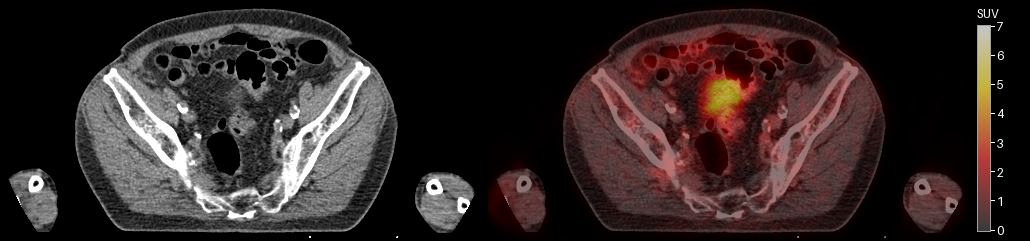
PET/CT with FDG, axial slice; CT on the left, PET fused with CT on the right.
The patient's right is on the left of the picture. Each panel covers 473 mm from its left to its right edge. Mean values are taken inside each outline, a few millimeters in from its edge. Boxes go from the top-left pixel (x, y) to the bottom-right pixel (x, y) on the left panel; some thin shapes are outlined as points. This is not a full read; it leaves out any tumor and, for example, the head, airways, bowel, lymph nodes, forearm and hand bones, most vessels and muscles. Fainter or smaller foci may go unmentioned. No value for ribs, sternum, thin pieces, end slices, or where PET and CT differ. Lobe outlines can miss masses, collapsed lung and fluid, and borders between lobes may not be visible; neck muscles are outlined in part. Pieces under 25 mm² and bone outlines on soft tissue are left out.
Pelvis.
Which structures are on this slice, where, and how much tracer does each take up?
Left iliac artery: (289, 105) to (299, 117). Right iliac artery: (178, 101) to (186, 112). Left iliac vein at (281, 115) to (294, 127). Right iliac vein at (183, 111) to (194, 121). Left gluteus maximus outline (363, 148) (368, 151) (365, 166) (342, 206) (302, 217) (284, 215) (289, 205) (348, 167): mean SUV 0.5. Right gluteus maximus (104, 161) to (202, 217): mean SUV 0.5. Left gluteus medius, outline (374, 90) (382, 93) (382, 109) (371, 140) (353, 157) (331, 171) (317, 175) (318, 165) (330, 148) (364, 117), mean SUV 0.6. The right gluteus medius is at outline (90, 96) (97, 98) (106, 120) (119, 134) (141, 155) (162, 168) (162, 177) (149, 177) (114, 161) (103, 160) (96, 149) (87, 115), mean SUV 0.6. The left gluteus minimus is at outline (366, 79) (373, 82) (374, 89) (362, 114) (337, 140) (326, 143) (327, 136) (354, 106) (358, 88), mean SUV 0.7. Right gluteus minimus outline (101, 87) (108, 88) (123, 117) (151, 148) (151, 154) (135, 146) (116, 126) (101, 100): mean SUV 0.6. Left iliopsoas muscle, (298, 65) to (351, 121), mean SUV 0.7. Right iliopsoas muscle, (127, 76) to (176, 121), mean SUV 0.8. The left iliac bone is at outline (357, 62) (368, 67) (369, 74) (360, 82) (348, 114) (326, 136) (311, 169) (297, 191) (290, 195) (289, 170) (295, 150) (293, 139) (301, 128) (323, 112), mean SUV 1.0. Right iliac bone, outline (112, 68) (176, 133) (186, 156) (188, 184) (176, 169) (158, 157) (149, 142) (127, 120) (115, 93) (104, 81) (104, 76), mean SUV 1.1. The sacrum is at outline (291, 141) (294, 149) (288, 163) (287, 198) (276, 212) (266, 212) (259, 207) (251, 217) (230, 218) (227, 210) (204, 210) (197, 200) (195, 187) (223, 199) (247, 188) (255, 189) (260, 196) (271, 192) (283, 171) (283, 150), mean SUV 0.6.
There is also increased uptake at (220, 80) to (251, 111) (SUV up to 5.3 here).